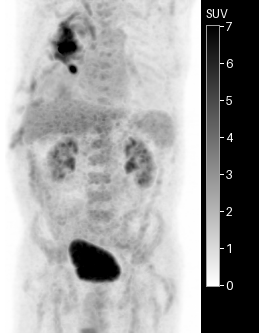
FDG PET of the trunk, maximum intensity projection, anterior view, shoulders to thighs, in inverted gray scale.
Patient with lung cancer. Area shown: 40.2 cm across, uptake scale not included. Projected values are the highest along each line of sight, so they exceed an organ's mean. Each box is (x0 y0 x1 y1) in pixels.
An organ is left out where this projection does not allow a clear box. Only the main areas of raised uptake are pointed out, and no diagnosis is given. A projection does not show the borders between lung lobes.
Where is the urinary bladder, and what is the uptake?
At (68 239 122 285); peak over SUV 7, where the scale ends.
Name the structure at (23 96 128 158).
Liver, projected value about SUV 2.7.
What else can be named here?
Left kidney: (120 136 158 195); peak SUV 5.6 in this picture
Spleen: (124 109 176 156); projected value about SUV 2.1
Right kidney: (43 135 81 192); peak SUV 5.3 in this picture
Increased uptake in the chest, right of the midline covers (49 11 95 75) (peak over SUV 7, where the scale ends). A focus of increased uptake lies in the chest, right of the midline, at (29 82 35 90); peak SUV 3.6 in this picture. Focal uptake in the lower neck, right of the midline, at (84 2 91 15): peak SUV 3.3 in this picture. A focus of increased uptake lies in the chest, right of the midline, at (58 86 66 98); peak SUV 3.1 in this picture.